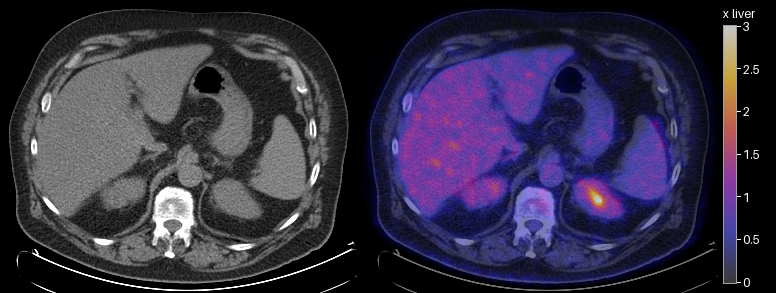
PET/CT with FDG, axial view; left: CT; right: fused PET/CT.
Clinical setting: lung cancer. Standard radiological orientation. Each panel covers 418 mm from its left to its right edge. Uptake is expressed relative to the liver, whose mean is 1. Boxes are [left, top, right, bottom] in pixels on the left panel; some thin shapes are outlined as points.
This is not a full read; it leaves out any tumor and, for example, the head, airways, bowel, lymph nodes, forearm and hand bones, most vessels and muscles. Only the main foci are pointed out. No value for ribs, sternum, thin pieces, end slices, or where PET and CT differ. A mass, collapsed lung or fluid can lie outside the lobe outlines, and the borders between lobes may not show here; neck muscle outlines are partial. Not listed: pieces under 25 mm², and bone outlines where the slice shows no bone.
The slice passes through the abdomen.
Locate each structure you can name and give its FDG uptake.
Left adrenal at [211, 154, 228, 165]. Right adrenal at [140, 152, 159, 161]. Left kidney [213, 179, 260, 218]: about 1.5 x liver. The right kidney is at [101, 178, 145, 207], about 1.1 x liver. Liver, [37, 44, 211, 215], here 1.0 times the whole liver's mean. The spleen is at [251, 115, 305, 198], about 0.7 x liver. Stomach with its contents, [189, 64, 252, 155], about 0.5 x liver. Aorta, [178, 163, 201, 187], about 0.8 x liver. The IVC is at [144, 142, 166, 152]. Portal or splenic vein at [133, 108, 142, 119]. Left paraspinal muscles [177, 241, 233, 266]: about 0.4 x liver. Right paraspinal muscles, [104, 237, 163, 261], about 0.3 x liver. Vertebrae (parts of two levels), [152, 188, 192, 246] and [165, 246, 173, 257], about 0.8 x liver. Right ribs: [42, 94, 50, 112] and [32, 139, 36, 154] and [43, 198, 58, 213] and [94, 239, 112, 244]. Left ribs: [310, 120, 315, 137] and [310, 164, 318, 186] and [280, 214, 297, 229] and [229, 244, 251, 250].
On PET there is increased uptake at [229, 191, 242, 205], in or next to the left kidney (peak above the display maximum of 3 x liver).